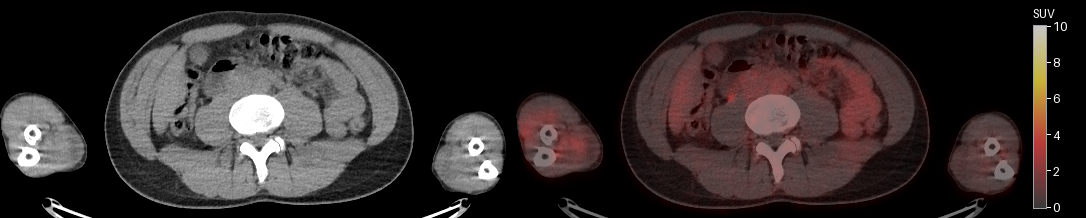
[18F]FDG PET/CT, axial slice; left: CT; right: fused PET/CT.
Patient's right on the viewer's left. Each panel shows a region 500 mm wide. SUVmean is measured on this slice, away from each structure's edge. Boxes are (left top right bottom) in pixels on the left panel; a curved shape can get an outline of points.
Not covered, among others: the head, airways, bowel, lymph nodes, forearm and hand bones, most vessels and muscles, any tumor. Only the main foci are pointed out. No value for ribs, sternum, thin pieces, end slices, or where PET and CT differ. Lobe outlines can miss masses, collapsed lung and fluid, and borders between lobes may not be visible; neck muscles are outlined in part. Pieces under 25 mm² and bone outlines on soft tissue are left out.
The slice passes through the abdomen.
[{"structure": "gallbladder", "location": "(189 46 208 63)"}, {"structure": "liver", "location": "(152 52 185 134)", "uptake": "SUVmean about 1.4"}, {"structure": "aorta", "location": "(254 78 270 91)"}, {"structure": "left deep back muscles", "location": "(269 148 337 194)", "uptake": "SUVmean about 0.6"}, {"structure": "right deep back muscles", "location": "(184 156 254 197)", "uptake": "SUVmean about 0.7"}, {"structure": "left psoas", "location": "(280 90 319 136)", "uptake": "SUVmean about 0.6"}, {"structure": "right psoas", "location": "(195 96 230 142)", "uptake": "SUVmean about 0.6"}, {"structure": "vertebrae (parts of two levels)", "location": "(229 95 283 133) and (276 137 284 149) and outline 271,140 279,149 272,151 265,159 266,174 260,180 254,161 240,147 247,143 259,153", "uptake": "SUVmean about 1.2"}]